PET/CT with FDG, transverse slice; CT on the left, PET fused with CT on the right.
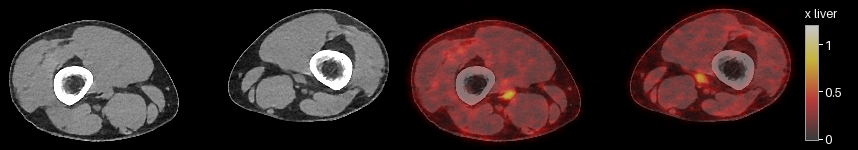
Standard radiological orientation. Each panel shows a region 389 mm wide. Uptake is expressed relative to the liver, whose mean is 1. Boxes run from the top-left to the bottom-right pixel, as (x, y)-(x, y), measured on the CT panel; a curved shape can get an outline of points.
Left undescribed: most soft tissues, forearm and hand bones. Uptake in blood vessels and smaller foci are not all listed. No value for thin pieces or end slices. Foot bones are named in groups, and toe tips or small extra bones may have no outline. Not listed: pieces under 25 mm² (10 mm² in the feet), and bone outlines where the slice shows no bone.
Thigh level.
On this slice:
- Left femur: (310, 48)-(352, 89); about 0.1 x liver
- Right femur: (54, 65)-(93, 104); about 0.1 x liver